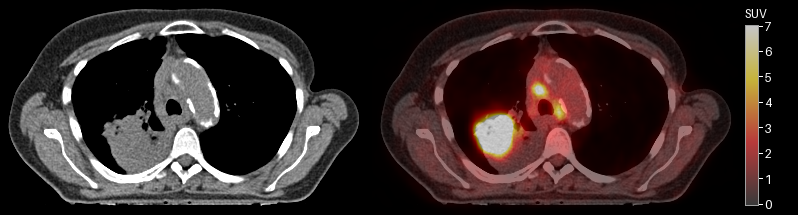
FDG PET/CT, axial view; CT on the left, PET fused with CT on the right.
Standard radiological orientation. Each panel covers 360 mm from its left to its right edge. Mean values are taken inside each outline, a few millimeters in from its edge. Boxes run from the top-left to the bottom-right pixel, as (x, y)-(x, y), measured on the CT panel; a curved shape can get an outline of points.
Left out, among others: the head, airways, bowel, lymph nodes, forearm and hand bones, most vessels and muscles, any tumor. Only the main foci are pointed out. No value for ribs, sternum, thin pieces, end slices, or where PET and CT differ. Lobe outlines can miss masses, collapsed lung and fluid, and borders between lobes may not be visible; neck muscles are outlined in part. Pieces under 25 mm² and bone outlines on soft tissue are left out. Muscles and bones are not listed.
Chest.
[{"structure": "left lower lobe", "location": "(201, 131)-(280, 173)", "uptake": "SUVmean 0.3"}, {"structure": "right lower lobe", "location": "(84, 134)-(110, 166)"}, {"structure": "left upper lobe", "location": "(176, 34)-(295, 141)", "uptake": "SUVmean 0.3"}, {"structure": "right upper lobe", "location": "(71, 38)-(164, 141) and (149, 110)-(161, 127) and (107, 158)-(135, 170)", "uptake": "SUVmean 0.5"}, {"structure": "aorta", "location": "(173, 59)-(214, 124)", "uptake": "SUVmean 1.7"}]
A focus of increased uptake lies in the chest, right of the midline, next to the right upper lobe and the right lower lobe, at (100, 111)-(150, 158); peak above SUV 7, the top of the scale. A focus of increased uptake lies in the chest, right of the midline, at (159, 81)-(176, 98); peak above SUV 7, the top of the scale. There is a focus of increased uptake in the chest, near the midline, next to the aorta (peak SUV 6.3 in this picture), at (180, 100)-(193, 119).